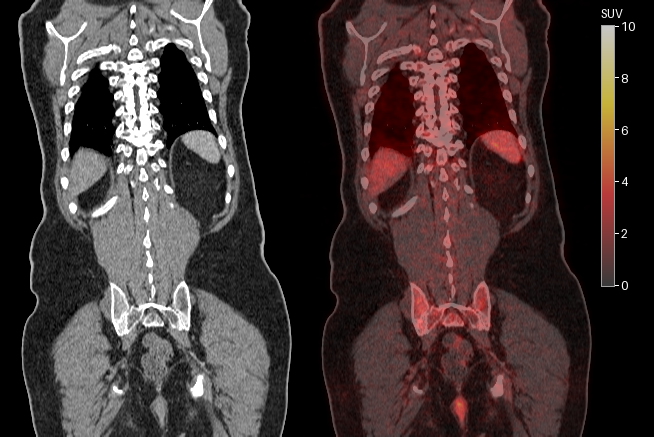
18F-FDG PET/CT, coronal slice; CT on the left, PET fused with CT on the right.
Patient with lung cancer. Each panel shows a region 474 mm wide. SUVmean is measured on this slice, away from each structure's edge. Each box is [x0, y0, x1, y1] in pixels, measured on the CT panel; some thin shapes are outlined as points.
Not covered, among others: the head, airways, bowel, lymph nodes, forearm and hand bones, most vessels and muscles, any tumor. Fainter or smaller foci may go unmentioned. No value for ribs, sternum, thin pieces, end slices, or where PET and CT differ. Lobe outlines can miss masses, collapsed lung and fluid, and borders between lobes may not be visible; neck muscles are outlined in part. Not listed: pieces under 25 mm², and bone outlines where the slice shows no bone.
The plane lies in the back part of the trunk.
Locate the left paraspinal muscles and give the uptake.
At [149, 186, 194, 303] and [135, 6, 155, 46]; mean SUV 1.0.
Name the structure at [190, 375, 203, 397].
Left ischium, mean SUV 1.8.
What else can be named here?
Right ischium: [114, 386, 122, 395]
Liver: [68, 148, 106, 196]; mean SUV 2.7
Right scapula: outline 46,23 50,23 63,38 71,38 77,34 82,24 85,23 82,31 67,43 63,71 64,80 62,83 60,83 60,71 63,67 65,47 60,38 51,35 47,31
Sacrum: [124, 298, 182, 333]; mean SUV 2.4
Right iliac bone: [110, 283, 128, 335]; mean SUV 2.9
Vertebrae (parts of 17 levels): [131, 6, 134, 12] and [131, 21, 134, 27] and [129, 36, 137, 44] and [145, 41, 153, 52] and [114, 45, 119, 53] and [127, 49, 142, 59] and [115, 60, 152, 78] and [117, 77, 133, 93] and [136, 77, 149, 91] and [121, 90, 132, 110] and [139, 90, 147, 104] and [140, 105, 149, 125] and [121, 107, 135, 127] and [120, 124, 154, 145] and [136, 144, 156, 164] and [123, 146, 131, 157] and [151, 163, 158, 172] and [124, 165, 131, 173] and [139, 169, 147, 181] and [154, 178, 158, 188] and [131, 182, 134, 187] and [143, 188, 147, 200] and [170, 203, 172, 207] and [143, 206, 148, 220] and [143, 231, 149, 247] and [146, 251, 152, 265] and [148, 274, 151, 282] and [151, 285, 154, 295]; mean SUV 2.0
Left ribs: [154, 38, 166, 50] and [178, 39, 191, 48] and [192, 56, 201, 67] and [151, 58, 158, 67] and [149, 73, 156, 82] and [198, 73, 207, 83] and [148, 88, 155, 97] and [204, 90, 210, 102] and [149, 103, 156, 113] and [209, 109, 215, 123] and [152, 120, 158, 130] and [218, 137, 225, 149] and [156, 141, 162, 147] and [159, 159, 164, 166] and [228, 165, 233, 177] and [164, 186, 170, 192] and [226, 193, 230, 202]
Lower lobe of the right lung: [68, 64, 114, 155]; mean SUV 1.4
Right paraspinal muscles: [94, 171, 148, 303] and [108, 11, 130, 59]; mean SUV 1.0
Left gluteus maximus: [198, 291, 264, 436]; mean SUV 0.7
Right ribs: outline 109,45 111,45 111,50 109,52 91,55 81,63 77,63 81,54 87,53 88,51 95,51 100,47 108,47 and [101, 62, 114, 68] and [71, 69, 84, 80] and [109, 77, 117, 83] and [68, 86, 78, 97] and [114, 90, 121, 98] and [65, 103, 72, 113] and [116, 105, 123, 115] and [116, 122, 123, 136] and [63, 124, 69, 134] and [117, 144, 123, 151] and [61, 148, 67, 160] and [117, 163, 123, 172] and [61, 178, 67, 187] and outline 115,195 116,198 114,199 114,202 106,211 100,215 92,217 91,214 95,210 107,203 and [70, 203, 75, 213]
Left iliac bone: [173, 281, 189, 329]; mean SUV 2.5
Spleen: [181, 131, 219, 164]; mean SUV 3.1
Right gluteus maximus: [53, 302, 109, 436]; mean SUV 0.7
Left scapula: outline 206,0 211,0 211,3 200,19 199,35 202,46 208,54 209,70 204,65 206,58 201,52 197,26 191,22 183,22 170,12 172,9 182,19 194,21 200,16
Lower lobe of the left lung: [157, 43, 215, 147]; mean SUV 1.2
Right gluteus medius: [100, 289, 109, 308]